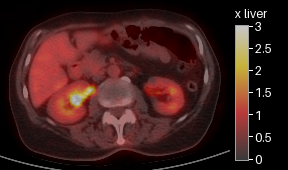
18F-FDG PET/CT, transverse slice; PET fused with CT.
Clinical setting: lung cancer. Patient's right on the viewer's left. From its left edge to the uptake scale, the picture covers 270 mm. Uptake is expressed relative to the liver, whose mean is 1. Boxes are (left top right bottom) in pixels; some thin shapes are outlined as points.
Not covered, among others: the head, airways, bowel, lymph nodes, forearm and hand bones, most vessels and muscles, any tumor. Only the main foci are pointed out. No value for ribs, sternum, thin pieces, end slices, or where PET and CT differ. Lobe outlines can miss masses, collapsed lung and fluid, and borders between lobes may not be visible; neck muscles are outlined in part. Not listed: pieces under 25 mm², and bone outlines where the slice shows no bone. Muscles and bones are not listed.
Abdominal level.
| Structure | Location | Uptake |
|---|---|---|
| left kidney | (148 76 183 114) | mean uptake 1.1 times the liver's |
| right kidney | (47 81 88 123) | mean uptake 1.1 times the liver's |
| liver | (29 32 97 106) | here 1.0 times the whole liver's mean |
| pancreas | (83 53 103 73) | mean uptake 0.7 times the liver's |
| aorta | (107 65 119 77) | - |
| inferior vena cava | (93 71 103 80) | - |
Increased uptake in or close to the right kidney lies at (70 87 93 105); peak over 3 x liver, where the scale ends.